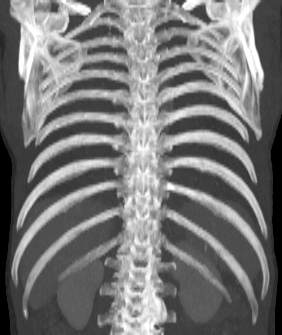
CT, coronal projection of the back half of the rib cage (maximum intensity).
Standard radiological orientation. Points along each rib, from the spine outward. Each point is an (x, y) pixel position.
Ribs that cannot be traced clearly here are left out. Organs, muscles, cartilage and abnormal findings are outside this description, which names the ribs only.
Right 1st rib: (107, 8) (89, 18)
Right 2nd rib: (109, 20) (88, 28) (69, 35)
Right 3rd rib: (110, 41) (90, 44)
Right 4th rib: (112, 56) (91, 59)
Right 5th rib: (114, 74) (93, 73)
Right 6th rib: (115, 95) (94, 94) (73, 96)
Right 7th rib: (115, 118) (94, 116) (73, 118)
Right 8th rib: (115, 140) (94, 139) (73, 142)
Right 9th rib: (114, 163) (94, 164) (72, 170)
Right 10th rib: (113, 184) (93, 189) (71, 198)
Right 11th rib: (113, 211) (92, 221) (71, 233)
Right 12th rib: (112, 242) (90, 255) (68, 270)
Left 1st rib: (167, 7) (188, 14)
Left 2nd rib: (167, 17)
Left 3rd rib: (168, 34) (188, 31)
Left 4th rib: (170, 52)
Left 5th rib: (172, 71) (192, 66)
Left 6th rib: (173, 92) (194, 86) (215, 89)
Left 7th rib: (173, 115) (194, 110) (215, 112)
Left 8th rib: (173, 139) (194, 135) (215, 139)
Left 9th rib: (173, 162) (194, 161) (214, 168)
Left 10th rib: (172, 186) (192, 194) (213, 204)
Left 11th rib: (171, 214) (192, 225) (212, 241)
Left 12th rib: (170, 246) (190, 259) (209, 274)